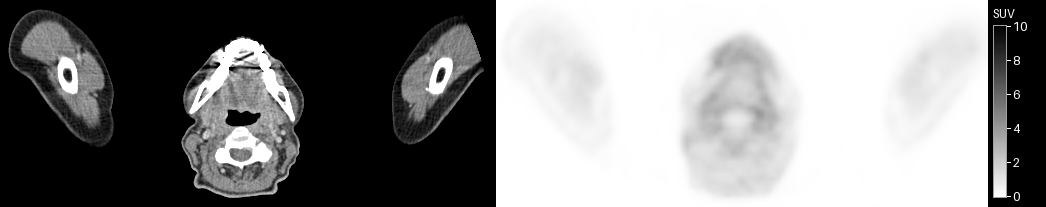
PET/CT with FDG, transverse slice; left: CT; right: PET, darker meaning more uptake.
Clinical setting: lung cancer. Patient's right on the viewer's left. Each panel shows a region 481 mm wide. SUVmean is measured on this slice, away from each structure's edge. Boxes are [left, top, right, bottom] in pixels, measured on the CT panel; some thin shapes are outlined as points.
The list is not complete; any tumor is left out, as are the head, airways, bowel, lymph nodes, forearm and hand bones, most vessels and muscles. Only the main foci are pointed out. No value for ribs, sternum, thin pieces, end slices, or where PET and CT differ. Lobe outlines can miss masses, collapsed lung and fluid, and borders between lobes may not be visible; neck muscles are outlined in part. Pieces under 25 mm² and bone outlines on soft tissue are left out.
Level of the upper cervical spine.
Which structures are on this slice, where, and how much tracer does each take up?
[{"structure": "left humerus", "location": "[427, 57, 452, 94]", "uptake": "SUVmean 0.7"}, {"structure": "right humerus", "location": "[58, 56, 77, 94]", "uptake": "SUVmean 0.8"}, {"structure": "cervical vertebrae (parts of two levels)", "location": "[232, 127, 248, 137] and outline 229,136 235,142 248,141 252,136 255,138 252,146 241,148 230,146 226,149 233,161 244,162 252,158 241,168 232,163 229,157 224,161 216,160 216,152 227,148 225,139 and [253, 144, 271, 160] and [252, 156, 263, 161]"}]